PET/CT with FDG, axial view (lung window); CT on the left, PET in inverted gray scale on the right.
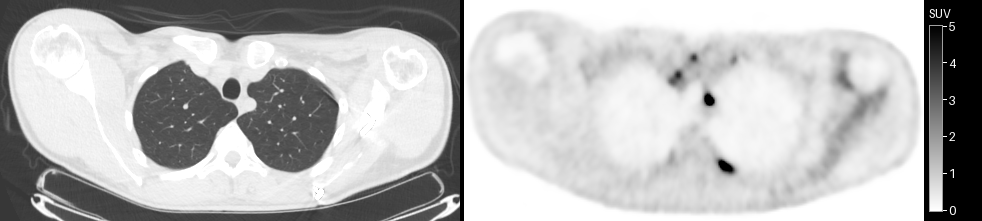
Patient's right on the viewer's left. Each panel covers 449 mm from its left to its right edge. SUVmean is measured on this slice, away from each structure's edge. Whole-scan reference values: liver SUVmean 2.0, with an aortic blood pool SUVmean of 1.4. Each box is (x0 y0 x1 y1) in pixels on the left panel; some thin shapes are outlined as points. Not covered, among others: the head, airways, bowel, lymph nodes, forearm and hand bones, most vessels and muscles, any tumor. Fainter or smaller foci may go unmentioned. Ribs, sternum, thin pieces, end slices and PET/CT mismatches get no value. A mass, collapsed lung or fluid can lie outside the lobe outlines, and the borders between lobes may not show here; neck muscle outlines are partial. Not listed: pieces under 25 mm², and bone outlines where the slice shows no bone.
The slice passes through the chest.
Anatomy and uptake:
Left upper lobe: (236 67 338 171); SUVmean 0.2, well below the liver
Right upper lobe: (133 60 237 168); SUVmean 0.3, well below the liver
Left deep back muscles: (236 172 269 194); SUVmean 0.8
Right deep back muscles: (197 171 227 194); SUVmean 0.7
Left clavicle: (247 42 275 66); SUVmean 1.1
Right clavicle: (174 36 216 62); SUVmean 0.7
Left humerus: (383 46 426 89); SUVmean 0.4
Right humerus: (31 25 84 78); SUVmean 0.3
Left scapula: (358 81 388 135) and (314 186 322 198) and (328 163 351 182); SUVmean 1.1
Right scapula: outline 85,60 101,128 123,163 140,178 139,183 105,141 89,102 66,84; SUVmean 0.7
Vertebrae (parts of two levels): (215 123 245 151) and outline 244,147 246,158 259,166 265,172 264,175 245,167 237,172 216,167 202,176 199,175 223,150 227,151 221,158 228,169 233,171 242,157 238,149; SUVmean 1.0
Right ribs: (139 68 156 83) and (126 112 131 129) and (134 150 146 166) and outline 214,152 212,159 197,173 176,179 163,177 189,169
Left ribs: (277 60 285 66) and (309 69 324 82) and (339 100 346 113) and (333 126 343 145) and (248 147 261 165) and (310 159 330 176)
A focus of increased uptake lies in the chest, near the midline, next to the left upper lobe, at (240 92 250 105); peak above SUV 5, the top of the scale. Focal uptake in the chest, left of the midline, next to the left upper lobe and the spine, at (253 160 270 173): peak above SUV 5, the top of the scale. Focal uptake in the chest, right of the midline, next to the right upper lobe, at (205 71 218 84): peak SUV 4.4 in this picture. A focus of increased uptake lies at the level of the chest, 15 cm left of the midline, next to the left scapula and the left humerus, at (376 74 385 86); peak SUV 2.9 in this picture.